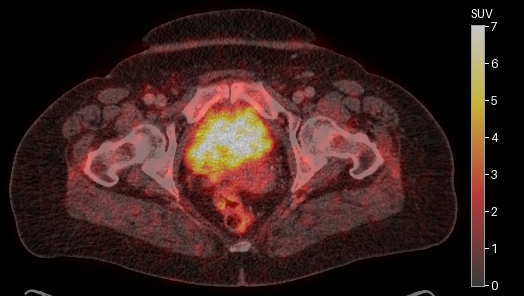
18F-FDG PET/CT, axial view; PET fused with CT.
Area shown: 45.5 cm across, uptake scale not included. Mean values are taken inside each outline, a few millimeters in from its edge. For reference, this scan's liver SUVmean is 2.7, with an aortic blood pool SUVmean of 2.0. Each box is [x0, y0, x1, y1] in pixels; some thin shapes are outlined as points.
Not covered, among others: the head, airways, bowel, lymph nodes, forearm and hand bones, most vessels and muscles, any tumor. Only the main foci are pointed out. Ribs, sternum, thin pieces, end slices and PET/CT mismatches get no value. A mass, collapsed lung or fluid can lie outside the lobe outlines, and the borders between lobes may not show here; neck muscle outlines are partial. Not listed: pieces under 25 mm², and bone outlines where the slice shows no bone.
The slice passes through the pelvis.
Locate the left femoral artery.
At [306, 86, 314, 96].
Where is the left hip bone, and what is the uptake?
Outline 242,81 259,82 271,98 299,118 296,128 299,143 324,156 324,166 298,189 293,190 297,162 291,146 287,113 279,111 275,118 267,118 246,101 231,100 231,87 234,82; SUVmean about 1.8.
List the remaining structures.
Left femoral vein: [292, 91, 303, 102]
Right femur: [85, 123, 165, 186]; SUVmean about 1.0
Right hip bone around the acetabulum: [142, 124, 176, 195]; SUVmean about 1.0
Left gluteus maximus: [270, 171, 399, 255]; SUVmean about 0.8
Right gluteus maximus: [70, 183, 212, 256]; SUVmean about 0.8
Coccyx or lowest sacrum: [231, 241, 250, 250]
Left iliopsoas: [318, 92, 351, 125]; SUVmean about 0.9
Urinary bladder: [187, 104, 272, 170]; peak over SUV 7, where the scale ends
Right pubic bone: [184, 84, 227, 121]; SUVmean about 1.8
Right femoral artery: [144, 94, 154, 104]
Right femoral vein: [155, 94, 166, 105]
Left femur: [300, 116, 382, 178]; SUVmean about 1.1
Right iliopsoas: [116, 103, 141, 128]; SUVmean about 1.1